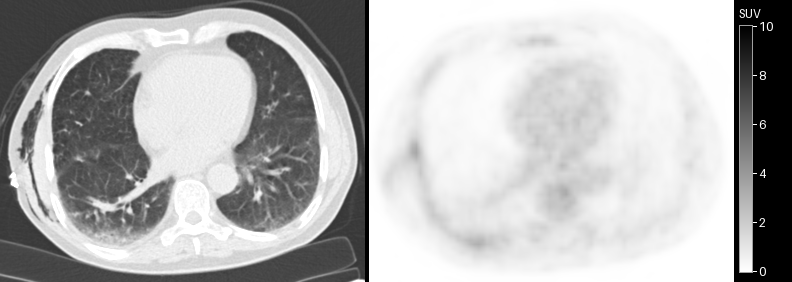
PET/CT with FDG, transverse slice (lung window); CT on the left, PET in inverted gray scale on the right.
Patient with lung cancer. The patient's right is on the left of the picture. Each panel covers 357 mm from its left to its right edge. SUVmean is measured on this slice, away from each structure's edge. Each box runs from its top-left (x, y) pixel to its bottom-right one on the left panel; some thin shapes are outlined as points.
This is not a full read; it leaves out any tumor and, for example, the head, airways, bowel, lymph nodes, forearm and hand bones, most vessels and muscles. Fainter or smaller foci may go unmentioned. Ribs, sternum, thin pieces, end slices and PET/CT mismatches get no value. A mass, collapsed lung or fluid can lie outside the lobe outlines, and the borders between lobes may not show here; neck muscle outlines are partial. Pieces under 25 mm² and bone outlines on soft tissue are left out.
The slice passes through the chest.
Anatomy and uptake:
Left lower lobe: (216, 119) to (319, 232); SUVmean about 0.6
Right lower lobe: (56, 145) to (174, 238); SUVmean about 0.8
Right middle lobe: (52, 48) to (140, 173); SUVmean about 0.3
Left upper lobe: (226, 31) to (316, 136); SUVmean about 0.3
Myocardium: outline (218, 56) (237, 57) (248, 68) (252, 79) (248, 120) (239, 132) (231, 136) (224, 133) (240, 113) (244, 100) (243, 76) (231, 64) (220, 64) (209, 74) (199, 100) (183, 115) (193, 82); SUVmean about 1.2
Left atrium: (160, 122) to (223, 170); SUVmean about 1.8
Right atrium: (132, 96) to (180, 147); SUVmean about 1.5
Left ventricle: (184, 65) to (243, 132); SUVmean about 1.6
Right ventricle: (147, 54) to (217, 115); SUVmean about 1.5
Aorta: (207, 164) to (237, 193); SUVmean about 1.7
Left deep back muscles: (201, 236) to (245, 253); SUVmean about 0.9
Right deep back muscles: (146, 236) to (192, 258); SUVmean about 0.9
Sternum: (151, 30) to (189, 46)
Vertebrae (parts of two levels): (161, 181) to (226, 244) and (193, 238) to (199, 250); SUVmean about 2.2
Right ribs: outline (76, 48) (82, 52) (80, 53) (82, 58) (63, 74) (51, 104) (47, 104) (50, 88) (59, 68) and (46, 147) to (52, 180) and (52, 194) to (66, 227) and (87, 245) to (128, 258)
Left ribs: (309, 81) to (323, 129) and (320, 147) to (326, 181) and (300, 197) to (320, 227) and (224, 226) to (274, 240)
Focal uptake in the chest, right of the midline, next to a right rib and the right middle lobe, at (42, 144) to (47, 156): peak SUV 3.3 in this picture. There is a focus of increased uptake in the chest, right of the midline, next to a right rib (peak SUV 3.1 in this picture), at (104, 241) to (113, 245).